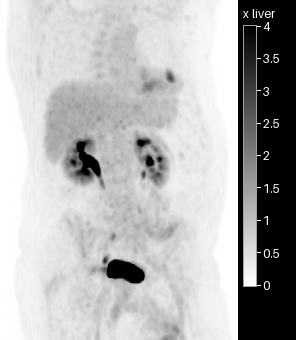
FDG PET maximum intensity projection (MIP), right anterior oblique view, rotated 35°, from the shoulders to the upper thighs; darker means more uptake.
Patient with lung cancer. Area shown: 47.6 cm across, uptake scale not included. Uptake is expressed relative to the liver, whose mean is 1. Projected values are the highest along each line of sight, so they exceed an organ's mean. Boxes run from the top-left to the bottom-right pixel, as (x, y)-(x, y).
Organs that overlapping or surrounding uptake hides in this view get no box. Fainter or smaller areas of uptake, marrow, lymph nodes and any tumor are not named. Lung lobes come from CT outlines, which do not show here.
The liver is at (40, 80)-(157, 168), around 1.2 on the scale as projected. The left kidney is at (128, 132)-(170, 193), peak above the display maximum of 4 x liver. The right kidney is at (58, 132)-(102, 188), peak above the display maximum of 4 x liver. Bladder (101, 259)-(148, 285): peak above the display maximum of 4 x liver.
There is a focus of increased uptake over the upper lobe of the left lung (up to 3.0 x liver), at (165, 70)-(176, 82).
Further areas of uptake project over the abdomen or pelvis at (101, 267)-(104, 270); up to 2.2 x liver.